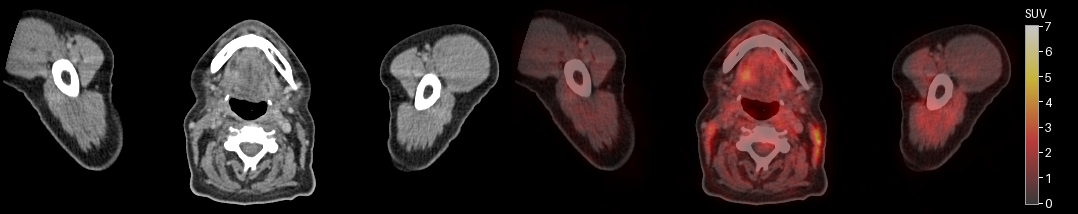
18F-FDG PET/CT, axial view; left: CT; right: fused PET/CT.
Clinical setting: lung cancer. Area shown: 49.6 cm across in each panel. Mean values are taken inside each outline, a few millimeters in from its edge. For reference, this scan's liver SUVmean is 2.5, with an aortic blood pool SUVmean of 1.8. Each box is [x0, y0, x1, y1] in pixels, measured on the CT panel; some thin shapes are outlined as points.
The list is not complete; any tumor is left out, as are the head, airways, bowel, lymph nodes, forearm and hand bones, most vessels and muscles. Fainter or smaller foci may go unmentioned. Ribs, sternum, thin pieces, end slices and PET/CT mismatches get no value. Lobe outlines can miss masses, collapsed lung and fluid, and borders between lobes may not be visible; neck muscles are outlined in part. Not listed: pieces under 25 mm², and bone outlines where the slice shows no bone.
Level of the upper cervical spine.
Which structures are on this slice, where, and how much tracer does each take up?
Left humerus, [415, 73, 440, 109], mean SUV 0.9. The right humerus is at [52, 58, 78, 96], mean SUV 0.8. The cervical vertebra is at [224, 128, 277, 170], mean SUV 1.1.
Focal uptake at the level of the upper neck, far left of the midline, at [303, 130, 307, 143]: SUV up to 4.4 here.